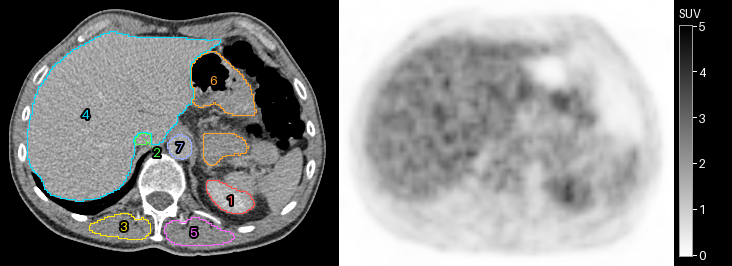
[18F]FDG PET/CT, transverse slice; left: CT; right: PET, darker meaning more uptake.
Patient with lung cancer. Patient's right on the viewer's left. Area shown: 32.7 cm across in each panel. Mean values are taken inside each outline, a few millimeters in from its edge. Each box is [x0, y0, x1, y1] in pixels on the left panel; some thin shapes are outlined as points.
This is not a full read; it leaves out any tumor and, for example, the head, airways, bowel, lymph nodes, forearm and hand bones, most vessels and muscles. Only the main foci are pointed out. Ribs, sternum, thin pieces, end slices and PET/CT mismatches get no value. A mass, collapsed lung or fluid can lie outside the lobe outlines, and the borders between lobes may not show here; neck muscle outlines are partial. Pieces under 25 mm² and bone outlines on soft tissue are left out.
Level of the lung bases and upper abdomen.
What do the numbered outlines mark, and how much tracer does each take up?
1: left kidney, mean SUV 2.6
2: IVC
3: right paraspinal muscles, mean SUV 0.7
4: liver, mean SUV 2.3
5: left paraspinal muscles, mean SUV 0.7
6: stomach with its contents, mean SUV 1.4
7: aorta, mean SUV 2.1
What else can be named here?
Lower lobe of the right lung: outline 141,159 130,189 96,213 72,212 50,198 77,203 105,199 131,181 and [35, 177, 40, 187]
Spleen: [226, 148, 302, 210]; mean SUV 1.8
Portal or splenic vein: [234, 159, 253, 165]
Vertebra: [138, 154, 185, 199] and outline 143,202 157,211 163,211 172,205 176,206 176,213 173,216 166,216 160,223 160,239 152,238 155,233 155,220 150,213 144,212; mean SUV 1.9
Right ribs: [34, 66, 46, 82] and [23, 106, 29, 119] and [18, 143, 25, 159] and [35, 186, 46, 199] and [72, 214, 85, 219]
Left ribs: [294, 79, 305, 98] and [308, 120, 314, 135] and [308, 160, 314, 176] and [283, 203, 294, 213] and [240, 226, 254, 232]